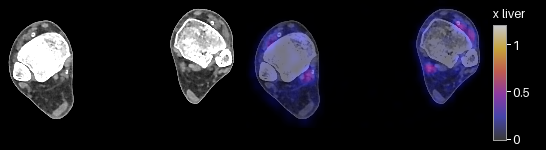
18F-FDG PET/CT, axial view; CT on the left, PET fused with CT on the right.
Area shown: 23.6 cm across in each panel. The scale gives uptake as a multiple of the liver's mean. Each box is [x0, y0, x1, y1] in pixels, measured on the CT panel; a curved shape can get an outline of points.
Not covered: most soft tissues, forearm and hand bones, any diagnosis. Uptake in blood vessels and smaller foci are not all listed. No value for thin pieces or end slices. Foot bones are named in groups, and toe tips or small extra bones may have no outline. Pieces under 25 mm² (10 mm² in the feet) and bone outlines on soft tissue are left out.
The slice passes through the ankles or feet.
[{"structure": "left fibula", "location": "[215, 48, 231, 66]"}, {"structure": "right fibula", "location": "[12, 61, 31, 80]", "uptake": "mean uptake 0.1 times the liver's"}, {"structure": "left tibia", "location": "[175, 18, 226, 66]", "uptake": "mean uptake 0.1 times the liver's"}, {"structure": "right tibia", "location": "[17, 31, 68, 80]", "uptake": "mean uptake 0.1 times the liver's"}]